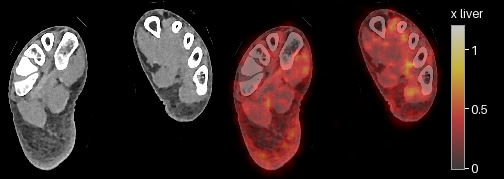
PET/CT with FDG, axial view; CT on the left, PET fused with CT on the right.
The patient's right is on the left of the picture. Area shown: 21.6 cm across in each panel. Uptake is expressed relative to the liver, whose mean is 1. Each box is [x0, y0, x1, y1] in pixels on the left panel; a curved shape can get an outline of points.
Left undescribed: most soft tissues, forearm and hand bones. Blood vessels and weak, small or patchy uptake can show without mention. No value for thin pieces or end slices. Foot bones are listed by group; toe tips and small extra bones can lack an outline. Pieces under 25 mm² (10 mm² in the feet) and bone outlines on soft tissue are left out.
The slice passes through the ankles or feet.
[{"structure": "left metatarsal bones", "location": "[184, 31, 207, 94] and [144, 14, 161, 38] and [171, 20, 181, 33]", "uptake": "mean uptake 0.2 times the liver's"}, {"structure": "right metatarsal bones", "location": "[15, 31, 54, 84] and [55, 31, 78, 68]", "uptake": "mean uptake 0.1 times the liver's"}, {"structure": "right tarsal bones", "location": "[15, 78, 35, 94]"}]